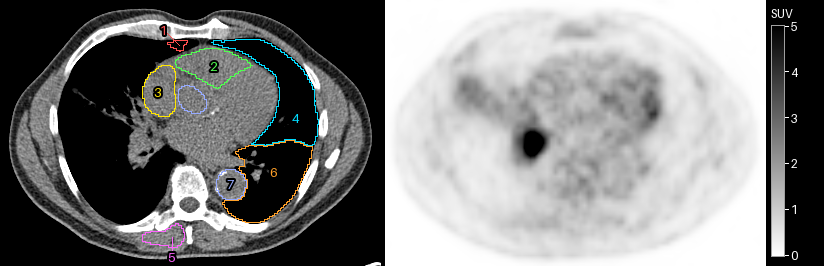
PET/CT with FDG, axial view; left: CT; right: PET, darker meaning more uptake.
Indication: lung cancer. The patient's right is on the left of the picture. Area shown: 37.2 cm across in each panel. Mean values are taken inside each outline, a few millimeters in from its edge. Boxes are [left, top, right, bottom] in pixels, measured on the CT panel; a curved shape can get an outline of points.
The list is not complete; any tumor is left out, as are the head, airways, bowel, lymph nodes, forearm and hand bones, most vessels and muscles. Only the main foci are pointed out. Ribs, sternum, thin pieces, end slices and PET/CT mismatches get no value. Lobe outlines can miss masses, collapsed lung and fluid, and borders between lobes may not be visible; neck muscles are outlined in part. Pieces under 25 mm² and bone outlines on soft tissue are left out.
Thoracic level.
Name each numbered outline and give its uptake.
1: right upper lobe
2: right ventricle, SUVmean 1.4
3: right atrium, SUVmean 1.6
4: left upper lobe, SUVmean 0.6
5: right deep back muscles, SUVmean 0.8
6: left lower lobe, SUVmean 0.8
7: aorta, SUVmean 1.4
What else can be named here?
Right lower lobe: [59, 119, 183, 224]; SUVmean 0.7
Right middle lobe: outline 122,35 166,42 178,51 150,66 139,92 136,83 132,81 132,87 127,78 123,86 117,83 129,104 125,107 127,113 117,99 101,89 96,79 91,82 76,74 68,86 66,107 71,114 81,111 100,115 111,125 117,124 118,128 121,124 117,121 120,122 125,126 121,131 126,138 104,133 73,118 65,119 59,127 62,95 76,63 94,46 and [184, 40, 195, 48] and [84, 88, 100, 98]; SUVmean 0.6
Myocardium: [218, 66, 277, 138]; SUVmean 2.3
Left atrium: [168, 115, 234, 156]; SUVmean 1.5
Left ventricle: [215, 82, 263, 128]; SUVmean 2.0
Left deep back muscles: [193, 223, 237, 245]; SUVmean 0.8
Left scapula: [325, 149, 339, 168]
Sternum: [171, 23, 211, 38]
Vertebrae (parts of two levels): [156, 166, 223, 230] and [185, 225, 190, 242]; SUVmean 1.7
Right ribs: outline 98,31 101,33 101,37 104,35 103,41 88,48 65,73 65,68 74,52 and [50, 108, 57, 134] and [59, 159, 78, 198] and [121, 210, 160, 230]
Left ribs: [305, 66, 318, 88] and [319, 111, 326, 138] and [296, 162, 317, 202] and [220, 212, 266, 231]
Focal uptake in the chest, right of the midline, next to the right lower lobe, at [129, 116, 163, 162]: peak above SUV 5, the top of the scale. There is a focus of increased uptake in the right lung field, in or next to the right middle lobe (peak SUV 2.8 in this picture), at [77, 83, 84, 91].